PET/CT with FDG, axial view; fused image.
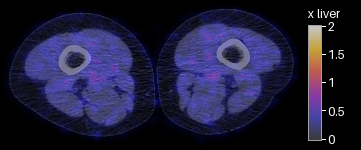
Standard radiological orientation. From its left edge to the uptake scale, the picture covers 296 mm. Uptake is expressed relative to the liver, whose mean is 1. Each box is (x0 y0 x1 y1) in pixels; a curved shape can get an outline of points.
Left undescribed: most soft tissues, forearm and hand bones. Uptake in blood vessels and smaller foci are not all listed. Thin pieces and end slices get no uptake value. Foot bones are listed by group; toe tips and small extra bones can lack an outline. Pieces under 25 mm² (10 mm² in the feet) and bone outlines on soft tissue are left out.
Thigh level.
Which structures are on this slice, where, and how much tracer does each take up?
| Structure | Location | Uptake |
|---|---|---|
| left femur | (216 38 249 70) | mean uptake 0.1 times the liver's |
| right femur | (58 44 90 75) | mean uptake 0.1 times the liver's |